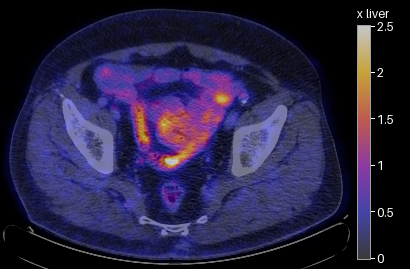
PET/CT with FDG, axial slice; fused image.
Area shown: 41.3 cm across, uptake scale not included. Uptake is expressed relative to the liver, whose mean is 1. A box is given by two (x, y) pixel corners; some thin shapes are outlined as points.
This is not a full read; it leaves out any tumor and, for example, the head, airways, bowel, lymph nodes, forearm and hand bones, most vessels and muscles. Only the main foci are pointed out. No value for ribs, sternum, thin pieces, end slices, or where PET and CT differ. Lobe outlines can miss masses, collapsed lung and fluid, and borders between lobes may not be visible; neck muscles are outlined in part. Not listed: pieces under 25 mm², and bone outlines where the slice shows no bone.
Pelvis.
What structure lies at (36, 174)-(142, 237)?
Right gluteus maximus, about 0.3 x liver.
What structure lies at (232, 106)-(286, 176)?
Left iliac bone, about 0.3 x liver.
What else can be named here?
Sacrum: outline (141, 217) (165, 225) (189, 223) (187, 233) (182, 234) (181, 231) (167, 230) (163, 234) (161, 227) (156, 224) (140, 223) and (197, 216)-(206, 222)
Left gluteus minimus: outline (297, 110) (304, 115) (291, 148) (272, 167) (263, 171) (263, 166) (284, 135) (290, 115); about 0.2 x liver
Left iliopsoas muscle: (238, 91)-(288, 124); about 0.2 x liver
Left external iliac vein: (224, 112)-(236, 128)
Right iliac bone: (63, 98)-(112, 173); about 0.3 x liver
Right gluteus medius: (28, 108)-(70, 177); about 0.4 x liver
Right external iliac vein: (110, 109)-(119, 119)
Left gluteus maximus: (194, 181)-(314, 240); about 0.3 x liver
Left gluteus medius: (263, 114)-(321, 181); about 0.3 x liver
Right gluteus minimus: outline (50, 100) (57, 105) (64, 131) (89, 168) (74, 163) (53, 140) (46, 109); about 0.3 x liver
Right iliopsoas muscle: (64, 89)-(112, 130); about 0.3 x liver
Right external iliac artery: (98, 98)-(106, 106)
Left external iliac artery: (238, 94)-(248, 104)